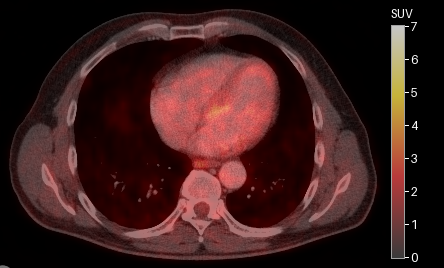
[18F]FDG PET/CT, axial slice; fused image.
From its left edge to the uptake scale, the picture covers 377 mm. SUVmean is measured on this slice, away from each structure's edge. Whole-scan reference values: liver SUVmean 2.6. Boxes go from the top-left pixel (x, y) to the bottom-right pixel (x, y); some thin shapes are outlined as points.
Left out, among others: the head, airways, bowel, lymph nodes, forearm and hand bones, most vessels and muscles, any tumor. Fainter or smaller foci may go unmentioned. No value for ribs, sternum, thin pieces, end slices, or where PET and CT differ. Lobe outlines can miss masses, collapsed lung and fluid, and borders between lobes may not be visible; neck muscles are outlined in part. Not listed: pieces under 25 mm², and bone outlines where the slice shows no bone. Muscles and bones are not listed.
The slice passes through the chest.
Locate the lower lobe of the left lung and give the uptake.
At (227, 118) to (314, 226); mean SUV 0.7, well below the liver.
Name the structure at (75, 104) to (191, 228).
Lower lobe of the right lung, mean SUV 0.7, well below the liver.
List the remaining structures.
Aorta: (220, 161) to (246, 189); mean SUV 1.9, below the liver
Left ventricle: (204, 66) to (268, 140); mean SUV 2.0, below the liver
Heart muscle: outline (247, 58) (263, 59) (273, 67) (277, 95) (265, 131) (240, 145) (238, 139) (257, 125) (266, 108) (269, 81) (260, 66) (247, 66) (237, 76) (225, 100) (210, 108) (203, 117) (200, 110) (221, 79); mean SUV 1.9, below the liver
Right ventricle: (170, 52) to (245, 111); mean SUV 1.6, below the liver
Right atrium: (147, 79) to (197, 148); mean SUV 1.9, below the liver
Upper lobe of the left lung: outline (230, 36) (254, 36) (280, 50) (302, 79) (310, 101) (311, 117) (277, 126) (281, 112) (281, 84) (277, 72) (260, 55) (226, 43); mean SUV 0.3, well below the liver
Middle lobe of the right lung: (78, 39) to (199, 117); mean SUV 0.4, well below the liver
Left atrium: (189, 122) to (236, 154); mean SUV 2.2, below the liver